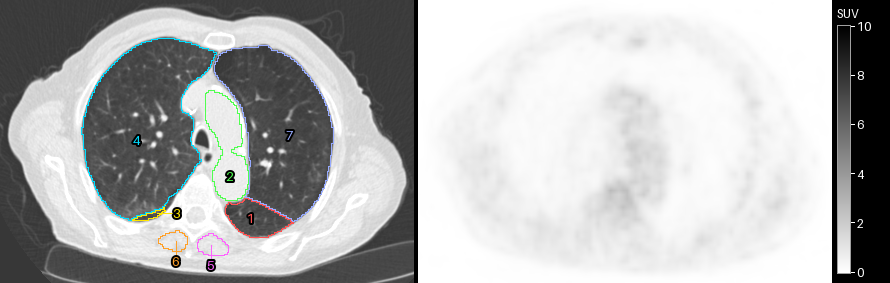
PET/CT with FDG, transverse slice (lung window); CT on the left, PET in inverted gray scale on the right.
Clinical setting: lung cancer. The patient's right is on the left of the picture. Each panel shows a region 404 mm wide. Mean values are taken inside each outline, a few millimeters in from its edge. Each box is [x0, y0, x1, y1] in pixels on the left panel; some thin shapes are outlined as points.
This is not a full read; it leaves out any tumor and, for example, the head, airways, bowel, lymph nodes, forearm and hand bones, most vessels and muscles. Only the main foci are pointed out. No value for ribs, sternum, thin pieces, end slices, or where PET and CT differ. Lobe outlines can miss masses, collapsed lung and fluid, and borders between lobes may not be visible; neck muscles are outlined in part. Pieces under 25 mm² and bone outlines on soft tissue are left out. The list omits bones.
The slice passes through the chest.
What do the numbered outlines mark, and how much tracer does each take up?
1: left lower lobe, SUVmean 0.3
2: aorta, SUVmean 1.3
3: right lower lobe
4: right upper lobe, SUVmean 0.3
5: left deep back muscles, SUVmean 0.9
6: right deep back muscles, SUVmean 0.9
7: left upper lobe, SUVmean 0.2